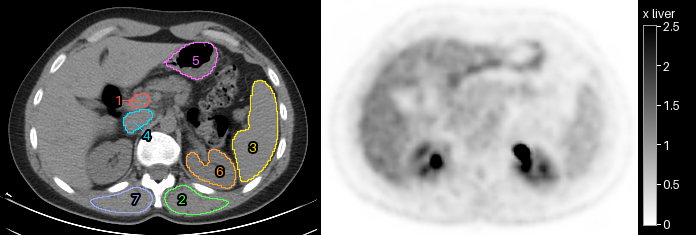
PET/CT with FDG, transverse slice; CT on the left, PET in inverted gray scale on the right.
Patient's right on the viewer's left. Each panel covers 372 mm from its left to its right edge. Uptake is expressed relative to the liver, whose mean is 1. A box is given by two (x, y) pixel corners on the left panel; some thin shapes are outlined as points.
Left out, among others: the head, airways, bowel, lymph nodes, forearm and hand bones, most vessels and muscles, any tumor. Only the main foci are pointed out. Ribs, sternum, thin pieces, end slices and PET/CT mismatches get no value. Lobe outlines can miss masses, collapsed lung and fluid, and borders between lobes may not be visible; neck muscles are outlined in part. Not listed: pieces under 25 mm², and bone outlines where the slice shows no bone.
Abdomen.
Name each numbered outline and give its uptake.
1: portal or splenic vein, about 0.7 x liver
2: left paraspinal muscles, about 0.3 x liver
3: spleen, about 0.7 x liver
4: IVC, about 0.8 x liver
5: stomach with its contents, about 0.6 x liver
6: left kidney, about 1.6 x liver
7: right paraspinal muscles, about 0.3 x liver
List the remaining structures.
Gallbladder: (85, 100)-(96, 106)
Right kidney: (88, 139)-(131, 183); about 1.5 x liver
Liver: (36, 36)-(183, 188); here 1.1 times the whole liver's mean
Pancreas: (144, 75)-(190, 102); about 0.7 x liver
Aorta: (159, 115)-(176, 132); about 0.8 x liver
Vertebrae (parts of two levels): (138, 132)-(179, 164) and (140, 174)-(148, 185) and (168, 175)-(174, 184) and outline (148, 180) (157, 184) (163, 180) (168, 180) (171, 184) (160, 193) (160, 206) (158, 207) (155, 205) (156, 196) (154, 192) (145, 186)
Right ribs: (51, 55)-(64, 72) and (34, 89)-(41, 104) and (30, 129)-(35, 148) and (54, 177)-(72, 192) and (108, 182)-(128, 191)
Left ribs: (268, 69)-(278, 84) and (280, 104)-(286, 119) and (277, 139)-(285, 158) and (243, 177)-(260, 192) and (192, 183)-(214, 193)
On PET there is increased uptake at (192, 144)-(210, 172) and (219, 166)-(224, 172), in or next to the left kidney (brightest of these: peak above the display maximum of 2.5 x liver). On PET there is increased uptake at (108, 154)-(121, 169), in or next to the right kidney (peak above the display maximum of 2.5 x liver).